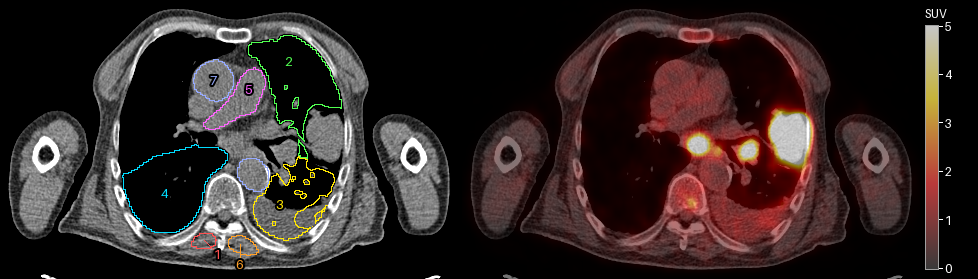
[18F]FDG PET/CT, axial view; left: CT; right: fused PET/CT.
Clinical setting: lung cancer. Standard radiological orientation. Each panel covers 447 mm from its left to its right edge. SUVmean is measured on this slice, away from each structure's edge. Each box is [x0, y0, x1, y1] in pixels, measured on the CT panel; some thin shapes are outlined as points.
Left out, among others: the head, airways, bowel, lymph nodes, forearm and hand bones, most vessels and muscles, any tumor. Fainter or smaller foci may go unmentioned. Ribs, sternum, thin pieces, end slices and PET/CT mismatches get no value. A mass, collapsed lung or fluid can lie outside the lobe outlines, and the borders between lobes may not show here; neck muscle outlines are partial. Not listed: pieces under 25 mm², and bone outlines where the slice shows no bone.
Thoracic level.
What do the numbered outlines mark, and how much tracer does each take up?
1: right deep back muscles, SUVmean 0.5
2: left upper lobe, SUVmean 0.3
3: left lower lobe, SUVmean 1.0
4: right lower lobe, SUVmean 0.3
5: pulmonary artery, SUVmean 0.9
6: left deep back muscles, SUVmean 0.7
7: aorta, SUVmean 0.9
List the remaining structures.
Right upper lobe: [120, 33, 233, 174]; SUVmean 0.2
Left humerus: [401, 138, 426, 172]; SUVmean 0.3
Right humerus: [32, 136, 58, 172]; SUVmean 0.2
Sternum: [216, 27, 251, 42]
Vertebrae (parts of three levels): [206, 173, 242, 214] and [208, 221, 216, 225] and [229, 222, 239, 226] and [205, 224, 242, 238] and [219, 239, 224, 249]; SUVmean 1.6
Right ribs: [129, 35, 157, 79] and [114, 122, 119, 148] and [112, 160, 119, 178] and [116, 186, 124, 205] and outline 204,207 208,214 199,227 186,239 174,244 165,244 162,241 186,231 194,224 and [125, 213, 142, 237]
Left ribs: [313, 43, 335, 75] and [344, 121, 351, 151] and [339, 165, 349, 184] and [328, 193, 341, 211] and outline 241,209 245,209 249,222 258,232 283,246 284,249 269,248 253,237 237,216 and [308, 219, 327, 242]
An area of increased uptake lies in the chest, left of the midline, next to the left upper lobe, covering [306, 109, 348, 169]; peak above SUV 5, the top of the scale. Focal uptake in the chest, near the midline, next to the right lower lobe, at [224, 133, 258, 155]: peak above SUV 5, the top of the scale. A focus of increased uptake lies in the chest, left of the midline, next to the left upper lobe and the left lower lobe, at [275, 139, 296, 160]; peak above SUV 5, the top of the scale.